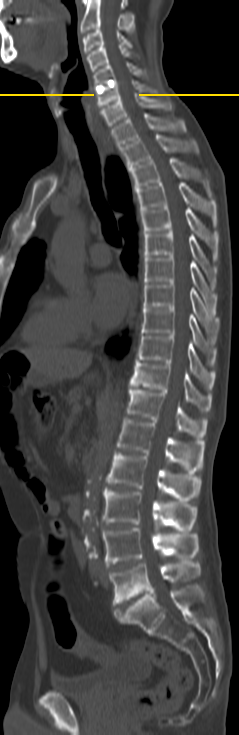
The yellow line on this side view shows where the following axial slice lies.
Level: C6.
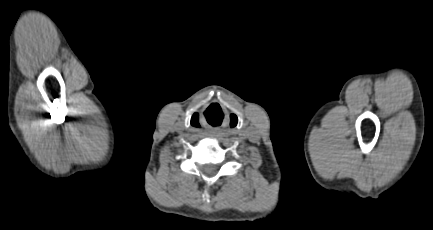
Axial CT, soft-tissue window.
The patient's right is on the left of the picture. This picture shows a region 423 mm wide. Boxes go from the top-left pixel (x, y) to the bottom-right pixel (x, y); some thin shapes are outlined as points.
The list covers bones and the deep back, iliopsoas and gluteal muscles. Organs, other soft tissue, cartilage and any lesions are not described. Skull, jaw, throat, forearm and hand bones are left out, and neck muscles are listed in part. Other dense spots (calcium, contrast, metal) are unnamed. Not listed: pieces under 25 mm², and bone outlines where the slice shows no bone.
C6 vertebra at (178, 140) to (238, 175) and (219, 170) to (232, 175). The part of C7 is at (221, 162) to (240, 173) and (204, 174) to (218, 182). Left humerus: (356, 110) to (379, 152). Right humerus: (37, 66) to (66, 122). Left deep back muscles (part): (216, 180) to (243, 204). Right deep back muscles (part) at (173, 179) to (197, 199).